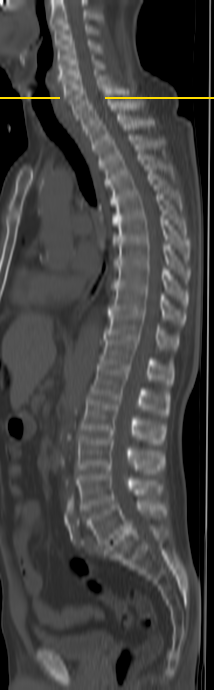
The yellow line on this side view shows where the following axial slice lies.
The line crosses the C7 vertebral body.
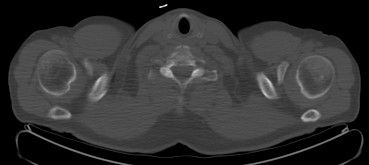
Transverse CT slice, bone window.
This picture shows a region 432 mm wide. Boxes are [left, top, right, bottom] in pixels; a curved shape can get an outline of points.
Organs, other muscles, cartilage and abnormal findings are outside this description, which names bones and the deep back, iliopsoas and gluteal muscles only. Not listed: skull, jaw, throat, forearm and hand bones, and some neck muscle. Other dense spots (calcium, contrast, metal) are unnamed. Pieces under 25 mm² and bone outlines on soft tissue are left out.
C7 vertebra at outline 186,50 205,62 201,65 172,65 169,68 170,73 178,82 163,75 160,65 152,61 and [184, 76, 195, 84]. Part of T1 at [192, 69, 216, 80] and [148, 71, 155, 78]. The left clavicle is at [258, 74, 279, 99]. The right clavicle is at [87, 74, 107, 101]. Left humerus: [295, 55, 333, 98]. The right humerus is at [37, 51, 76, 95]. Left scapula at [302, 108, 320, 121] and [278, 63, 286, 80]. The right scapula is at [48, 106, 70, 118] and [86, 63, 90, 69]. Left deep back muscles (part) at [188, 85, 210, 110]. The right deep back muscles (part) are at [151, 80, 174, 105].